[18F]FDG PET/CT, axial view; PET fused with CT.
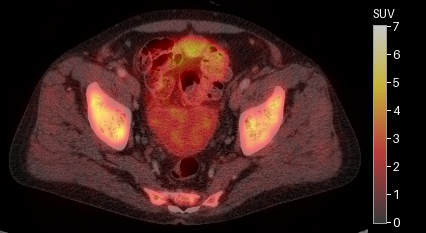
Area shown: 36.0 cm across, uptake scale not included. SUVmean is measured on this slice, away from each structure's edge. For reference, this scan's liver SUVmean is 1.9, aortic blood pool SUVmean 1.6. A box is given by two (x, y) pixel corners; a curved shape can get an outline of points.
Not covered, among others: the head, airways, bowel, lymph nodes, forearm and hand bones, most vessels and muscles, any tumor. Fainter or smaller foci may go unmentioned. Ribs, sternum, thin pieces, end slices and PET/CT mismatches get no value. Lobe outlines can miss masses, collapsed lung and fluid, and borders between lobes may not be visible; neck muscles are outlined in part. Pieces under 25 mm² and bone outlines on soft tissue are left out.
Pelvic level.
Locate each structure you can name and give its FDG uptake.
Anatomy and uptake:
- Bladder: (148, 107)-(216, 135) and (185, 37)-(203, 54); SUV up to 4.9 here
- Left external iliac artery: (240, 78)-(249, 88)
- Right external iliac artery: (117, 68)-(125, 76)
- Left external iliac vein: (229, 88)-(242, 108)
- Right external iliac vein: (126, 75)-(139, 96)
- Left gluteus maximus: outline (330, 148) (337, 154) (337, 167) (326, 176) (270, 187) (236, 207) (223, 207) (230, 192) (257, 169) (289, 165); mean SUV 0.7
- Right gluteus maximus: outline (33, 143) (49, 151) (91, 161) (117, 175) (145, 197) (146, 205) (133, 207) (114, 194) (97, 188) (36, 174) (29, 165); mean SUV 0.7
- Left gluteus medius: (263, 92)-(331, 162); mean SUV 0.9
- Right gluteus medius: (36, 92)-(80, 151); mean SUV 0.9
- Left gluteus minimus: outline (298, 91) (308, 94) (302, 120) (282, 142) (270, 147) (286, 122) (292, 98); mean SUV 0.9
- Right gluteus minimus: outline (61, 89) (71, 94) (75, 107) (99, 140) (81, 133) (63, 116) (60, 108); mean SUV 0.9
- Left iliopsoas muscle: (240, 66)-(298, 107); mean SUV 1.0
- Right iliopsoas muscle: (72, 63)-(128, 102); mean SUV 1.1
- Left iliac bone: (240, 86)-(283, 154); mean SUV 3.5
- Right iliac bone and acetabulum: (86, 83)-(131, 150); mean SUV 3.6
- Sacrum: (146, 189)-(220, 213); mean SUV 2.4